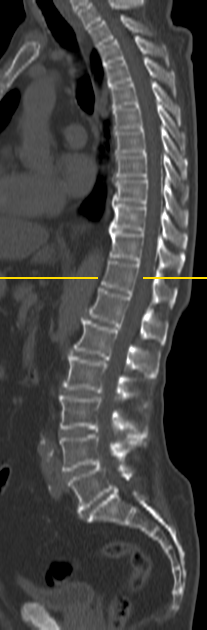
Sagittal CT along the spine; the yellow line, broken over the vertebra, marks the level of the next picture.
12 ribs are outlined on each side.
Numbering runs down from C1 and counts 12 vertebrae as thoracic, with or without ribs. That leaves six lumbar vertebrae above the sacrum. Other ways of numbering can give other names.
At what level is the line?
The slice is at T12.
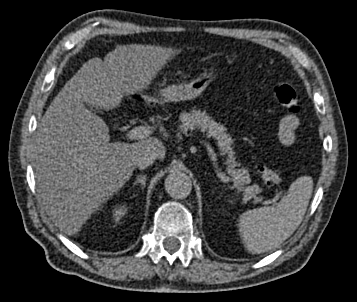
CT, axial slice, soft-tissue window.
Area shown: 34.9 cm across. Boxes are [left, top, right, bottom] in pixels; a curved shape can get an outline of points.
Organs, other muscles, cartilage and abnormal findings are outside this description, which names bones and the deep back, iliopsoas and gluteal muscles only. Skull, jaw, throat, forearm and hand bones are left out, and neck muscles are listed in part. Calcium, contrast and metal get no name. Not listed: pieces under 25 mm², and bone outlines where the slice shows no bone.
T12 vertebra: [149, 202, 194, 264]. Left 8th rib: [314, 95, 323, 112]. Left 9th rib: [324, 136, 331, 150]. Left 10th rib at [312, 187, 322, 212]. The left 11th rib is at [255, 250, 280, 266]. Left 12th rib at [194, 239, 201, 255]. Right 8th rib: [41, 72, 52, 89]. Right 9th rib at [29, 116, 36, 130]. Right 10th rib: [27, 165, 34, 190]. The right 11th rib is at [58, 235, 86, 257]. The right 12th rib is at [135, 236, 149, 255]. Left deep back muscles: [175, 262, 236, 281]. Right deep back muscles at [101, 259, 166, 277].